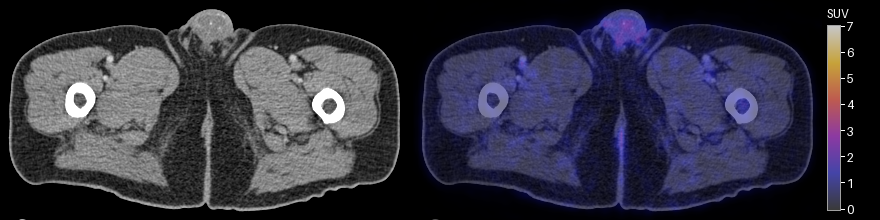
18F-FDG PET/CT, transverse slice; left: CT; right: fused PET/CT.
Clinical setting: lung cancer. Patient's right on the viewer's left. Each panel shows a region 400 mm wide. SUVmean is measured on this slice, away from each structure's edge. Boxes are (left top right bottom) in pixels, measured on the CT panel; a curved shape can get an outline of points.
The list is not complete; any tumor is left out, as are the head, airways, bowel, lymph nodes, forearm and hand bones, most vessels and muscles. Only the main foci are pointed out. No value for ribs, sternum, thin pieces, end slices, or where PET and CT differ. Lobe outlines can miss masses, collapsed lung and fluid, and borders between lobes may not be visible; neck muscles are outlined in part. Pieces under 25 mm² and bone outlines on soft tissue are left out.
Level of the upper thighs, below the pelvic bones.
Anatomy and uptake:
Left gluteus maximus: (259 133 349 189); SUVmean about 0.6
Right gluteus maximus: (65 134 159 179); SUVmean about 0.6
Left femur: (312 88 344 123); SUVmean about 1.1
Right femur: (65 82 95 117); SUVmean about 0.8